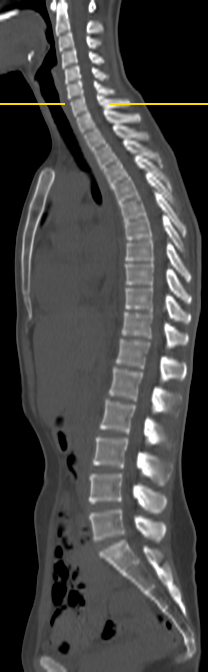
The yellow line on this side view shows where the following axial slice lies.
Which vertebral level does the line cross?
The slice is at C7.
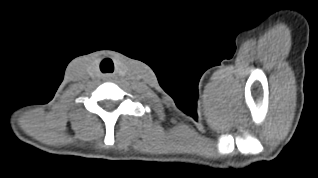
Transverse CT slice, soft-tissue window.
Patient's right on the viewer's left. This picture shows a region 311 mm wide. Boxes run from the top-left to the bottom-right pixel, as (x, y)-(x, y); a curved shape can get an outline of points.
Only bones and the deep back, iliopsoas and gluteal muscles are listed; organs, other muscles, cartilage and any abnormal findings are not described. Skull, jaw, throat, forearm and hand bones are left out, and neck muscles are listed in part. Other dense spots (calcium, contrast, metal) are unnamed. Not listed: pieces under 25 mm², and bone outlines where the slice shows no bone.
Anatomy:
- C7 vertebra: outline (106, 82) (131, 96) (123, 95) (116, 100) (103, 98) (95, 102) (106, 113) (116, 110) (123, 102) (128, 107) (128, 112) (119, 113) (114, 120) (111, 144) (105, 143) (106, 125) (102, 117) (76, 101) (79, 97) (90, 97)
- Part of T1: (125, 101)-(144, 115)
- Left clavicle: (219, 136)-(233, 152)
- Left humerus: (245, 68)-(267, 122)
- Left scapula: (234, 130)-(261, 152)
- Left deep back muscles: (116, 118)-(138, 144)
- Right deep back muscles: (74, 115)-(101, 137)